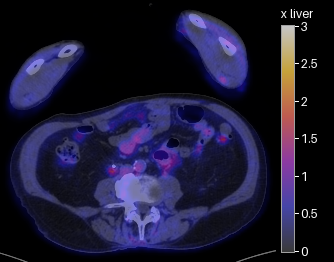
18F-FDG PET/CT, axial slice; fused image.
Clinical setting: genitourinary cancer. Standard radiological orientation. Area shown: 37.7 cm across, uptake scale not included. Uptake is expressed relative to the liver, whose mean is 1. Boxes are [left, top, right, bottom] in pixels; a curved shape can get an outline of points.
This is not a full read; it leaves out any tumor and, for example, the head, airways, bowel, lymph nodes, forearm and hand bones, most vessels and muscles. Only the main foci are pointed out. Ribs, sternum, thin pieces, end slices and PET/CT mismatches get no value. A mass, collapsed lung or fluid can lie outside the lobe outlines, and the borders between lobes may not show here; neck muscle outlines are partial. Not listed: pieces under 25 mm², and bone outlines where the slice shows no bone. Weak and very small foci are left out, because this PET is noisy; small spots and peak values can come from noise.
Abdomen.
Anatomy and uptake:
- Aorta: [134, 159, 145, 171]; mean uptake 0.9 times the liver's
- Inferior vena cava: [120, 164, 132, 173]
- Left deep back muscles: [147, 217, 185, 241]; mean uptake 0.5 times the liver's
- Right deep back muscles: [93, 214, 135, 243]; mean uptake 0.4 times the liver's
- Left psoas: [161, 176, 180, 206]; mean uptake 0.3 times the liver's
- Right psoas: [97, 178, 115, 202]; mean uptake 0.3 times the liver's
- Vertebrae (parts of two levels): outline 136,177 155,179 157,184 149,191 153,201 134,201 135,209 129,211 126,220 124,206 106,206 123,202 123,194 128,181 and [151, 206, 159, 220] and outline 131,212 135,212 141,222 151,213 156,217 156,222 149,221 144,225 144,234 141,239 137,222 133,218 132,220 129,218; mean uptake 0.4 times the liver's